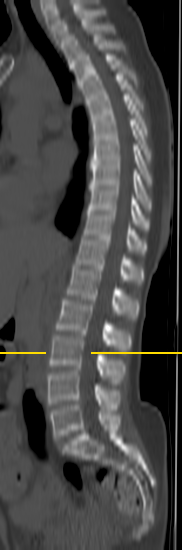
Sagittal CT along the spine; the yellow line, broken over the vertebra, marks the level of the next picture.
The line crosses the L3 vertebral body.
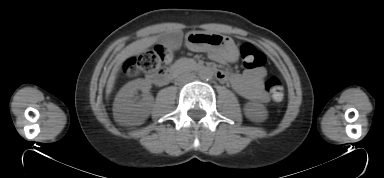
Transverse CT slice, soft-tissue window.
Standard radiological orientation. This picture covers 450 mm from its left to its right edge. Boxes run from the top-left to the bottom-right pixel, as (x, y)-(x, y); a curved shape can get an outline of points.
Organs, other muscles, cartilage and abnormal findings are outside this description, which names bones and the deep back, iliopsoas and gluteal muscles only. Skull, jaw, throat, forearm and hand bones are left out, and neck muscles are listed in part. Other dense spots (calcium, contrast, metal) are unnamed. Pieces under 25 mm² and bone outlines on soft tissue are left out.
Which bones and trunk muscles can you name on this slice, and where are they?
Anatomy:
- Part of L2: (184, 122)-(189, 126)
- L3 vertebra: (159, 82)-(232, 130)
- Left deep back muscles: (201, 124)-(245, 154)
- Right deep back muscles: (143, 124)-(191, 154)
- Left psoas: (216, 87)-(240, 120)
- Right psoas: (152, 87)-(176, 116)